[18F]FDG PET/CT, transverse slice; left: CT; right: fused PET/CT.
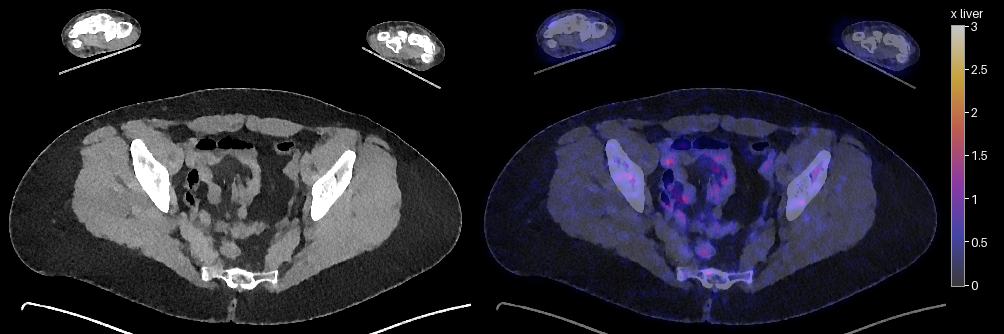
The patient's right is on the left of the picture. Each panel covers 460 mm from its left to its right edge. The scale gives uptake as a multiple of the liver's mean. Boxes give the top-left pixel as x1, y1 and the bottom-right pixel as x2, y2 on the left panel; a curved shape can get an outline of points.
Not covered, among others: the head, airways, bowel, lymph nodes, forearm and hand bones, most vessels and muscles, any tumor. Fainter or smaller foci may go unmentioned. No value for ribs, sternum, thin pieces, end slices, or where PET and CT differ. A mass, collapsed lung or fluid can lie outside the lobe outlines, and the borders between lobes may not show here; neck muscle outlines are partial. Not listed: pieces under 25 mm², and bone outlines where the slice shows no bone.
Pelvis.
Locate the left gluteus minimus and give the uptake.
Outline 362,150 372,152 366,180 346,203 337,206 353,178 357,156; mean uptake 0.1 times the liver's.
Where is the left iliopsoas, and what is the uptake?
At x1=300 y1=130 x2=352 y2=180; mean uptake 0.2 times the liver's.
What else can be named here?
Sacrum: x1=203 y1=267 x2=276 y2=289; mean uptake 0.5 times the liver's
Right external iliac vein: x1=185 y1=152 x2=195 y2=166
Right gluteus medius: x1=77 y1=145 x2=130 y2=209; mean uptake 0.2 times the liver's
Right iliopsoas: x1=128 y1=124 x2=181 y2=169; mean uptake 0.2 times the liver's
Left external iliac artery: x1=293 y1=152 x2=299 y2=158
Right gluteus maximus: outline 80,198 175,239 198,270 199,280 188,280 166,261 96,231 80,215 77,206; mean uptake 0.2 times the liver's
Left ilium: x1=311 y1=151 x2=354 y2=220; mean uptake 0.6 times the liver's
Right gluteus minimus: outline 113,139 119,139 124,145 130,171 149,203 131,192 117,175 110,155; mean uptake 0.2 times the liver's
Left external iliac vein: x1=285 y1=158 x2=298 y2=177
Right external iliac artery: x1=182 y1=142 x2=190 y2=152
Left gluteus medius: x1=331 y1=150 x2=395 y2=227; mean uptake 0.2 times the liver's
Left gluteus maximus: outline 387,213 393,213 395,223 380,241 327,264 292,286 280,283 291,265 314,242 349,232; mean uptake 0.2 times the liver's
Right ilium: x1=131 y1=138 x2=168 y2=213; mean uptake 0.6 times the liver's